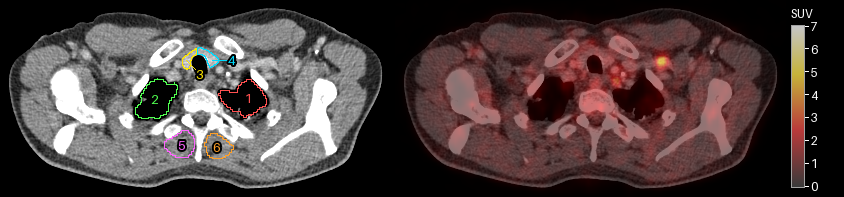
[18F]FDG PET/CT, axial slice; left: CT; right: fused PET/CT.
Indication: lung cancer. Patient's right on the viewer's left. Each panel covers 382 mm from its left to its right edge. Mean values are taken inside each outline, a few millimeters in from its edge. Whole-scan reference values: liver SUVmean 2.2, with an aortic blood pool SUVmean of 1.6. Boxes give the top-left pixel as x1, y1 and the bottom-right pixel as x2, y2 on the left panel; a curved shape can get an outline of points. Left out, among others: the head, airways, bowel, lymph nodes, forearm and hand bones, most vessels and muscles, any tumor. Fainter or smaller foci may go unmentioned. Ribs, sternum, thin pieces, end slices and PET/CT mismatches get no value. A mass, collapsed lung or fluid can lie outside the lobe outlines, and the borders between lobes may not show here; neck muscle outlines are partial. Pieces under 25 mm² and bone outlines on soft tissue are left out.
Level of the thoracic inlet.
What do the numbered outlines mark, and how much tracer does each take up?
1: left upper lobe, SUVmean 0.6, well below the liver
2: right upper lobe, SUVmean 0.5, well below the liver
3: right thyroid lobe
4: left thyroid lobe
5: right deep back muscles, SUVmean 0.7
6: left deep back muscles, SUVmean 0.6
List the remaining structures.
Left clavicle: x1=215 y1=36 x2=244 y2=58; SUVmean 1.2
Right clavicle: x1=148 y1=40 x2=182 y2=66; SUVmean 0.9
Right humerus: x1=50 y1=68 x2=81 y2=99; SUVmean 0.6
Left scapula: outline 317,79 328,80 335,88 335,97 325,110 335,150 326,154 321,138 314,132 306,132 261,159 264,152 305,124 305,113; SUVmean 1.0
Right scapula: x1=53 y1=94 x2=104 y2=153; SUVmean 1.0
Vertebrae (parts of two levels): x1=184 y1=89 x2=218 y2=111 and x1=182 y1=115 x2=192 y2=123 and x1=208 y1=115 x2=237 y2=140 and outline 181,120 192,124 198,129 217,126 208,129 204,135 200,144 200,160 195,159 195,132 182,123 and x1=164 y1=124 x2=180 y2=137; SUVmean 1.7
Right ribs: x1=134 y1=75 x2=148 y2=95 and x1=120 y1=113 x2=133 y2=127 and x1=152 y1=117 x2=173 y2=133
Left ribs: x1=250 y1=72 x2=266 y2=89 and x1=218 y1=109 x2=251 y2=137 and x1=267 y1=112 x2=279 y2=124
Focal uptake in the lower neck or upper chest, left of the midline, at x1=262 y1=56 x2=271 y2=66: peak SUV 4.7 in this picture.